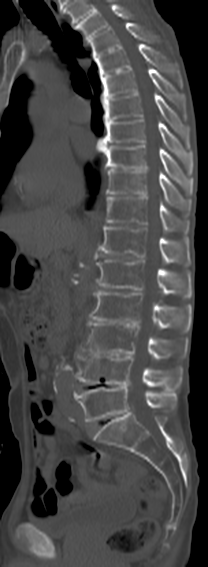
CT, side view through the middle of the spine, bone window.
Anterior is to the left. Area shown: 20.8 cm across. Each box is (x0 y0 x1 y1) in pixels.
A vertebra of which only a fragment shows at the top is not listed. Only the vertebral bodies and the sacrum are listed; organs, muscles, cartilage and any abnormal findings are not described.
The vertebral bodies shown are:
T2: (66 0 90 19) (only partly shown)
T3: (78 13 105 35)
T4: (91 30 118 54)
T5: (96 48 129 74)
T6: (105 70 137 94)
T7: (108 94 142 117)
T8: (107 119 144 142)
T9: (106 147 145 168)
T10: (111 171 145 193)
T11: (109 197 145 222)
T12: (104 227 145 255)
L1: (100 260 143 289)
L2: (97 293 141 323)
L3: (89 323 138 353)
L4: (79 355 130 383)
L5: (83 387 126 421)
Sacrum and coccyx: (94 410 188 550)